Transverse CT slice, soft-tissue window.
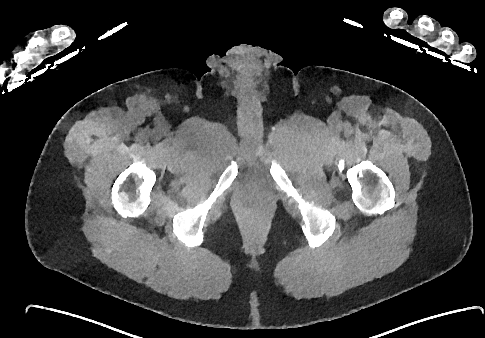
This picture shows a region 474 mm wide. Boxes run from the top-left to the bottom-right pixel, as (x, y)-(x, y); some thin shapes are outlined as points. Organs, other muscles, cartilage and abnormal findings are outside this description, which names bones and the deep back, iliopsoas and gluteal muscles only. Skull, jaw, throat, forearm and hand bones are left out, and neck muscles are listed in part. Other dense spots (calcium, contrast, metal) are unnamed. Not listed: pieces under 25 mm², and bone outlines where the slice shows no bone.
Pelvic level.
On this slice:
Left inferior pubic (ischiopubic) ramus and ischium: outline (273, 163) (284, 170) (302, 200) (326, 210) (335, 218) (334, 231) (321, 245) (315, 248) (308, 245) (302, 228) (304, 218) (298, 206) (288, 199) (270, 174)
Right inferior pubic (ischiopubic) ramus and ischium: outline (232, 161) (237, 173) (206, 213) (201, 242) (195, 246) (184, 245) (173, 232) (173, 217) (203, 203)
Left femur: (347, 160)-(395, 214)
Right femur: (112, 160)-(155, 216)
Left gluteus maximus: (278, 210)-(413, 295)
Right gluteus maximus: (91, 218)-(228, 297)
Left iliopsoas: (345, 139)-(365, 160)
Right iliopsoas: (143, 151)-(153, 160)